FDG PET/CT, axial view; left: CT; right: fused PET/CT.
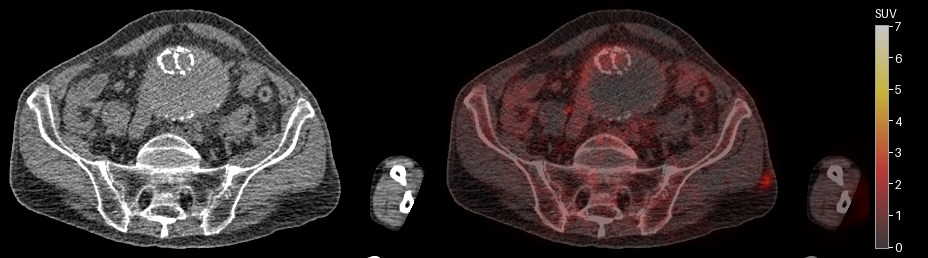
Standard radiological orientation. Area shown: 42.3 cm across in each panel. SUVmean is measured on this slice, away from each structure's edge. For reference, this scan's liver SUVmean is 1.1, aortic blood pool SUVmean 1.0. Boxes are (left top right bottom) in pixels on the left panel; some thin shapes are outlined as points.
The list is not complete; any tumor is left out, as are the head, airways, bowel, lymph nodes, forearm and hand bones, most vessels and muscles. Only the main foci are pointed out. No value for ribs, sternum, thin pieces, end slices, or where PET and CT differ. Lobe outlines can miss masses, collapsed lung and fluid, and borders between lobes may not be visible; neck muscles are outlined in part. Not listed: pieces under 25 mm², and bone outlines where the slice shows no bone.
The slice passes through the pelvis.
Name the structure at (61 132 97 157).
Right iliacus muscle.
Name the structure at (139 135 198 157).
Vertebra, mean SUV 1.1.
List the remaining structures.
Left iliac bone: outline 299,99 308,101 314,114 300,125 291,152 252,175 235,204 234,217 220,231 205,234 202,218 224,189 232,174 232,165 251,167 274,152; mean SUV 0.8
Left gluteus minimus: (296 127 304 146)
Right iliac vein: (128 107 149 140); mean SUV 0.8, below the liver
Left iliac artery: (179 113 192 118)
Left gluteus maximus: (235 204 278 228); mean SUV 0.4
Right paraspinal muscles: (133 219 158 235); mean SUV 0.5
Sacrum: (105 159 231 237); mean SUV 0.7
Right psoas muscle: (102 102 129 135); mean SUV 0.3
Left paraspinal muscles: (175 222 195 235)
Right gluteus maximus: (61 196 97 220); mean SUV 0.2
Left iliac vein: (179 125 204 140)
Right iliac bone: outline 39,87 47,90 55,129 61,140 82,158 104,161 104,172 127,212 126,231 108,224 102,217 95,187 84,168 42,137 38,116 27,103 28,96; mean SUV 0.7
Right gluteus minimus: (31 113 35 121)
Left iliopsoas muscle: (221 108 254 140) and outline 290,105 291,114 274,151 252,163 241,163 239,156 242,153 267,136 281,131 285,110; mean SUV 0.4
Right gluteus medius: (19 127 92 200); mean SUV 0.3
Left gluteus medius: (241 130 324 208); mean SUV 0.4